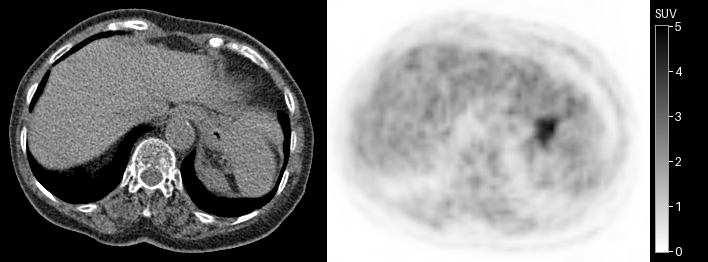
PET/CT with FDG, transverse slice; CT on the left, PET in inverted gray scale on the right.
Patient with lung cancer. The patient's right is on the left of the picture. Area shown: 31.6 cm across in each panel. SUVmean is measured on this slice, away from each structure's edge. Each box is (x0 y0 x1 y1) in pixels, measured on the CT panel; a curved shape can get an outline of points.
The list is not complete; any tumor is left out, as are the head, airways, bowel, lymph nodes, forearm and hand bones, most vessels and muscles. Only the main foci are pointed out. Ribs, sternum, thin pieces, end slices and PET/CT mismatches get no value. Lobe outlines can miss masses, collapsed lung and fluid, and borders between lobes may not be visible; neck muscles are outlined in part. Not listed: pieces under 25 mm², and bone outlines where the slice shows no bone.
Level of the lung bases and upper abdomen.
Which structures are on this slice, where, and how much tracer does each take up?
Left kidney: (200 165 227 192). The liver is at (30 37 224 169) and (236 111 273 141), SUVmean about 1.8. Left lower lobe, outline 188,154 192,154 190,167 193,176 214,198 252,201 264,198 278,186 263,206 238,215 217,215 202,209 183,183 180,168 and (279 113 289 158), SUVmean about 0.6. Right lower lobe outline 133,133 138,135 130,147 121,178 109,192 96,200 81,203 63,200 46,189 31,169 28,157 40,173 53,179 76,174 96,179 116,161 123,142 and (30 73 47 109): SUVmean about 0.5. Right middle lobe: (70 33 110 52). Spleen, (225 136 275 197), SUVmean about 1.6. The stomach is at (202 116 239 150), SUVmean about 2.5; within 1 cm of its outline or inside it: peak SUV 4.8 in this picture. The aorta is at (165 119 193 149), SUVmean about 1.2. Inferior vena cava (134 104 162 121): SUVmean about 1.0. The left deep back muscles are at (154 198 195 232), SUVmean about 1.4. Right deep back muscles, (93 194 141 229), SUVmean about 1.2. The vertebrae (parts of two levels) are at (130 137 175 197) and (143 210 149 215), SUVmean about 1.6. Right ribs: (51 45 70 61) and (26 84 36 101) and (20 127 25 150) and (121 169 131 185) and (36 181 55 200) and (77 205 95 210). Left ribs at (245 47 266 66) and (285 88 293 110) and (291 131 295 149) and (279 171 287 192) and (173 172 181 187) and (234 211 258 223) and (196 213 213 221).